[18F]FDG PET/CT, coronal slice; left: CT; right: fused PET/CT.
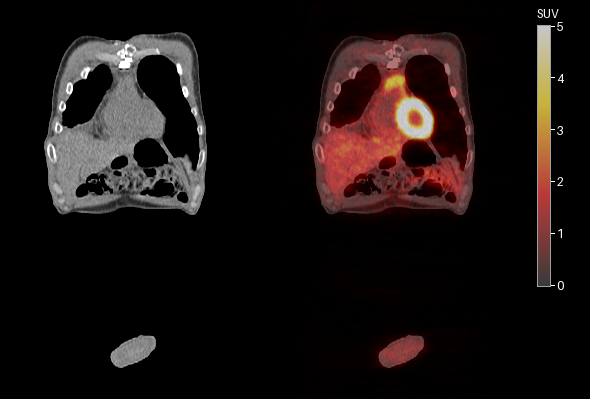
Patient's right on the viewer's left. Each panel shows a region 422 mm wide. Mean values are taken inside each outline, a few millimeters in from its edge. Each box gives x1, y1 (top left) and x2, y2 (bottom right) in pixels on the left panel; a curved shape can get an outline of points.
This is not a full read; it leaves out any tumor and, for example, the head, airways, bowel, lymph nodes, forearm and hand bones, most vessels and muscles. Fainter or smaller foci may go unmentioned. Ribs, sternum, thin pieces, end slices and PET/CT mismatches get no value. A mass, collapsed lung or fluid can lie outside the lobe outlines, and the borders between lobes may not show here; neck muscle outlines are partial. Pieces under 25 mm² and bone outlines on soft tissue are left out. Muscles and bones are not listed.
The plane lies in the front part of the trunk.
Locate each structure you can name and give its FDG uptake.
The liver is at x1=55 y1=129 x2=135 y2=196, SUVmean 1.8. The left lower lobe is at x1=167 y1=139 x2=184 y2=154. The right middle lobe is at x1=63 y1=82 x2=106 y2=126, SUVmean 0.4. The left upper lobe is at x1=138 y1=56 x2=198 y2=160, SUVmean 0.3. Right upper lobe at x1=79 y1=66 x2=111 y2=87. Stomach, x1=109 y1=140 x2=168 y2=168, SUVmean 0.5. The myocardium is at outline 140,97 149,97 156,101 165,116 165,125 159,136 144,136 140,134 131,121 132,107, above SUV 5, the top of the scale. Left ventricle, x1=138 y1=103 x2=160 y2=132, SUVmean 3.4. Right ventricle x1=102 y1=79 x2=140 y2=138: SUVmean 1.6.